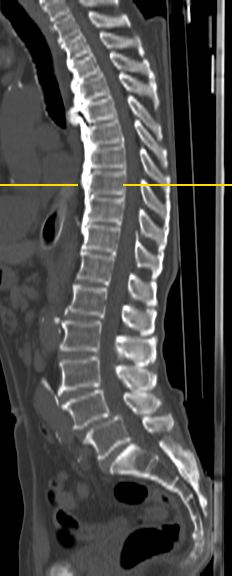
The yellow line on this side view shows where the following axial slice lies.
Level: T9.
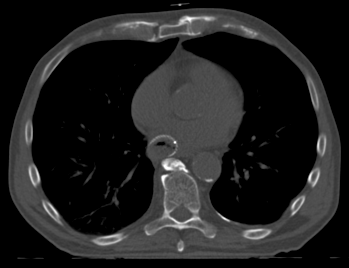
CT, axial slice, bone window.
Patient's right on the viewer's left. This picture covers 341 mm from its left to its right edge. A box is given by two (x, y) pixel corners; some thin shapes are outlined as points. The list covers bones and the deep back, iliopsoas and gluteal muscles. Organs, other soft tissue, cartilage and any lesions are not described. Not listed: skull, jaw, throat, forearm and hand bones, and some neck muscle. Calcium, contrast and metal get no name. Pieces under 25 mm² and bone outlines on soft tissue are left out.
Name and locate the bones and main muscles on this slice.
The part of T8 is at (177, 240)-(183, 250). T9 vertebra at (144, 157)-(216, 238). Sternum at (157, 21)-(190, 38). The left deep back muscles are at (186, 233)-(234, 247). The right deep back muscles are at (132, 230)-(176, 249). Right ribs at (40, 48)-(66, 82) and (26, 120)-(33, 146) and (29, 163)-(40, 187) and (43, 200)-(62, 224) and (94, 233)-(128, 244). The left ribs are at (248, 30)-(257, 38) and (308, 77)-(317, 110) and (317, 134)-(325, 156) and (308, 168)-(319, 187) and (289, 196)-(303, 216) and (241, 230)-(270, 238).